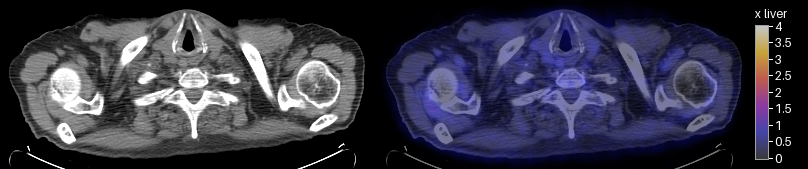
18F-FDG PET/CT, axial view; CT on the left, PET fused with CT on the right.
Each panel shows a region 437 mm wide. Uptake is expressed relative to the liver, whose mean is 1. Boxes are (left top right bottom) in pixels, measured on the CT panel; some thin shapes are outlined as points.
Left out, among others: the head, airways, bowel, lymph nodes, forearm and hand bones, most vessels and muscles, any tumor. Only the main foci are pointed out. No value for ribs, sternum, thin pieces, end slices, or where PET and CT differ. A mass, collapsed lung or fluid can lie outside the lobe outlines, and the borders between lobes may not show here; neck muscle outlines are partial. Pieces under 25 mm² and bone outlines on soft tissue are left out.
The slice passes through the thoracic inlet.
Outlined structures:
- Left deep back muscles: (200 106 226 132); mean uptake 0.4 times the liver's
- Right deep back muscles: (160 106 186 132); mean uptake 0.3 times the liver's
- Left clavicle: outline 244,44 258,53 274,97 268,97 263,91 245,54
- Right clavicle: (120 38 145 66); mean uptake 0.4 times the liver's
- Left humerus: (296 61 339 108); mean uptake 0.2 times the liver's
- Right humerus: (47 66 81 107); mean uptake 0.3 times the liver's
- Left scapula: (277 85 306 110) and (311 113 336 130); mean uptake 0.3 times the liver's
- Right scapula: (64 92 103 114) and (56 123 74 142); mean uptake 0.4 times the liver's
- Vertebrae (parts of two levels): (179 69 207 87) and outline 176,91 181,91 191,104 196,104 205,91 222,95 228,104 206,105 196,117 196,136 193,137 188,114 173,102 163,102 166,96; mean uptake 0.6 times the liver's
- Right ribs: (139 73 155 83) and outline 171,87 175,87 168,94 149,104 138,104 136,102 144,96
- Left ribs: (216 73 239 83) and (213 89 237 101)